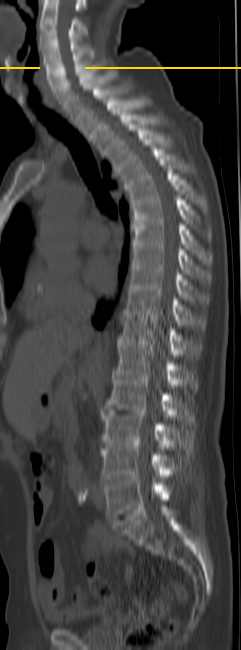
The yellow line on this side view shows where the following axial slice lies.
The line crosses the C5 vertebral body.
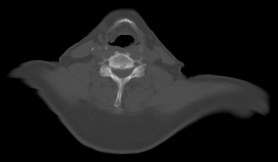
Axial CT, bone window.
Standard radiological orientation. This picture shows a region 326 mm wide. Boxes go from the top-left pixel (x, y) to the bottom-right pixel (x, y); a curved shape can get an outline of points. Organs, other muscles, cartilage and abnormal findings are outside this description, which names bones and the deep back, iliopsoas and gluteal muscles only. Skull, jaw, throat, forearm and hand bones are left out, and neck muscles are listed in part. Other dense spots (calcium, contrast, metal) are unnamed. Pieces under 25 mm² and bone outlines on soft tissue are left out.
Structures:
C5: outline (115, 52) (127, 53) (133, 60) (141, 59) (144, 64) (142, 67) (135, 61) (131, 67) (115, 68) (107, 60) (104, 61) (102, 68) (120, 82) (125, 82) (133, 71) (141, 69) (143, 72) (138, 77) (131, 77) (122, 89) (111, 76) (100, 73) (99, 63)
Part of C6: (114, 88) to (121, 106) and (103, 66) to (127, 81) and (134, 65) to (143, 71)
Left paraspinal muscles (part): (126, 88) to (145, 106)
Right paraspinal muscles (part): (95, 86) to (111, 101)